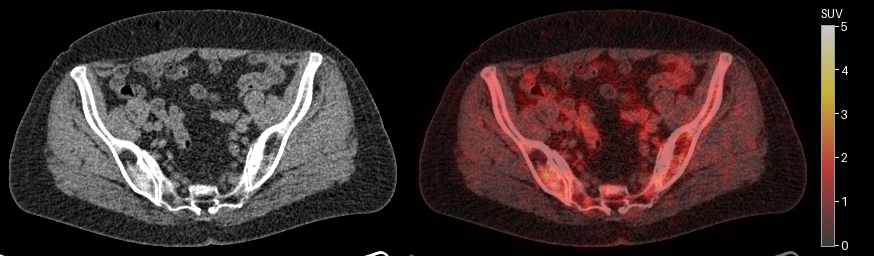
PET/CT with FDG, axial slice; left: CT; right: fused PET/CT.
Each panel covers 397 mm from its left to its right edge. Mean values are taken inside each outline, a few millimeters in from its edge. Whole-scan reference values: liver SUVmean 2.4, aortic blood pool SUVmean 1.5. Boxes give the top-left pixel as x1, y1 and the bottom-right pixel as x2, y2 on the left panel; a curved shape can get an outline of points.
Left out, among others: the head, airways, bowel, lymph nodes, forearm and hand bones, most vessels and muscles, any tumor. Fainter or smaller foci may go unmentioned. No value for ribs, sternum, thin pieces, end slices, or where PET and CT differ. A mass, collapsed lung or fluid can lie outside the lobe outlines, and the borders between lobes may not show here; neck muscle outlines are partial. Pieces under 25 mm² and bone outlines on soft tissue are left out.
The slice passes through the pelvis.
| Structure | Location | Uptake |
|---|---|---|
| left iliac artery | x1=242 y1=114 x2=250 y2=121 | - |
| right iliac artery | x1=144 y1=122 x2=152 y2=130 | - |
| left iliac vein | x1=236 y1=119 x2=247 y2=132 | - |
| right iliac vein | x1=153 y1=120 x2=163 y2=130 | - |
| left paraspinal muscles | x1=222 y1=211 x2=227 y2=215 | - |
| right paraspinal muscles | x1=181 y1=211 x2=193 y2=216 | - |
| left gluteus maximus | outline 344,148 352,154 352,167 346,176 291,198 260,215 247,215 248,205 279,180 | mean SUV 0.6 |
| right gluteus maximus | outline 50,159 104,180 131,196 152,202 166,214 167,220 164,223 142,220 68,192 51,175 | mean SUV 0.5 |
| left gluteus medius | x1=284 y1=73 x2=350 y2=166 | mean SUV 0.7 |
| right gluteus medius | x1=48 y1=96 x2=117 y2=176 | mean SUV 0.7 |
| left gluteus minimus | outline 322,65 329,71 323,103 295,133 293,130 310,106 313,79 | mean SUV 0.6 |
| right gluteus minimus | outline 68,84 75,87 81,112 106,149 97,146 71,118 | mean SUV 0.7 |
| left iliopsoas muscle | outline 301,60 306,60 306,69 289,112 278,123 262,127 248,112 245,94 260,91 265,96 278,96 290,83 | mean SUV 0.8 |
| right iliopsoas muscle | x1=93 y1=88 x2=147 y2=138 | mean SUV 0.9 |
| left iliac bone | outline 311,53 320,54 321,63 312,77 309,106 287,136 277,166 263,183 250,190 247,173 254,145 267,128 278,124 290,112 | mean SUV 1.6 |
| right iliac bone | outline 79,65 86,68 84,73 101,121 119,139 132,142 144,153 143,161 157,182 155,200 136,192 128,184 110,147 88,123 81,91 71,76 73,68 | mean SUV 1.5 |
| sacrum | outline 145,154 155,160 158,169 172,184 173,192 181,199 190,196 191,185 215,187 221,196 232,193 244,171 249,192 240,207 221,206 217,212 211,213 208,210 211,205 199,201 200,213 187,207 170,210 156,200 159,198 159,182 151,172 | mean SUV 1.4 |